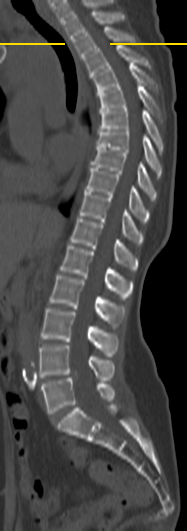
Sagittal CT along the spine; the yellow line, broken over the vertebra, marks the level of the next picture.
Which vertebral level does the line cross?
Level: T3.
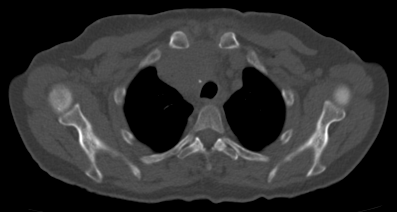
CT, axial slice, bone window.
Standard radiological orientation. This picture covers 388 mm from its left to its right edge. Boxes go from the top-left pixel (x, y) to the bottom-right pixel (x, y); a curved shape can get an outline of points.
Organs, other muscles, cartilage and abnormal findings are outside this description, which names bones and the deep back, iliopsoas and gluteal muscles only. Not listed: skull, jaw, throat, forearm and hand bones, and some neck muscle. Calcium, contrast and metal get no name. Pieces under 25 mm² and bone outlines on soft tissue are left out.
[{"structure": "T3 vertebra", "location": "(194, 105) to (222, 132)"}, {"structure": "part of T4", "location": "(177, 137) to (204, 158) and (212, 139) to (238, 158)"}, {"structure": "left 1st rib", "location": "(248, 53) to (267, 73)"}, {"structure": "left 2nd rib", "location": "(282, 91) to (293, 105)"}, {"structure": "left 3rd rib", "location": "(280, 129) to (292, 144)"}, {"structure": "left 4th rib", "location": "(225, 136) to (267, 161)"}, {"structure": "right 1st rib", "location": "(139, 49) to (159, 68)"}, {"structure": "right 2nd rib", "location": "(114, 88) to (125, 104)"}, {"structure": "right 3rd rib", "location": "(122, 129) to (133, 144)"}, {"structure": "right 4th rib", "location": "outline (191, 130) (191, 139) (178, 151) (158, 161) (143, 161) (142, 157) (162, 154) (171, 150)"}, {"structure": "left clavicle", "location": "(218, 31) to (239, 48)"}, {"structure": "right clavicle", "location": "(168, 30) to (189, 48)"}, {"structure": "left humerus", "location": "(329, 84) to (352, 109)"}, {"structure": "right humerus", "location": "(47, 83) to (75, 115)"}, {"structure": "left scapula", "location": "outline (326, 100) (343, 108) (345, 115) (328, 127) (329, 141) (320, 159) (323, 170) (306, 175) (312, 155) (310, 151) (304, 151) (287, 164) (288, 172) (276, 173) (270, 179) (269, 174) (277, 159) (291, 153) (308, 137)"}, {"structure": "right scapula", "location": "outline (76, 103) (108, 146) (113, 145) (117, 151) (121, 147) (125, 149) (139, 169) (138, 176) (128, 168) (130, 164) (123, 153) (122, 166) (114, 168) (106, 161) (103, 151) (96, 157) (102, 178) (97, 180) (86, 173) (89, 162) (79, 146) (77, 130) (58, 120) (59, 115)"}, {"structure": "left deep back muscles", "location": "(212, 154) to (238, 175)"}, {"structure": "right deep back muscles", "location": "(172, 154) to (202, 176)"}]